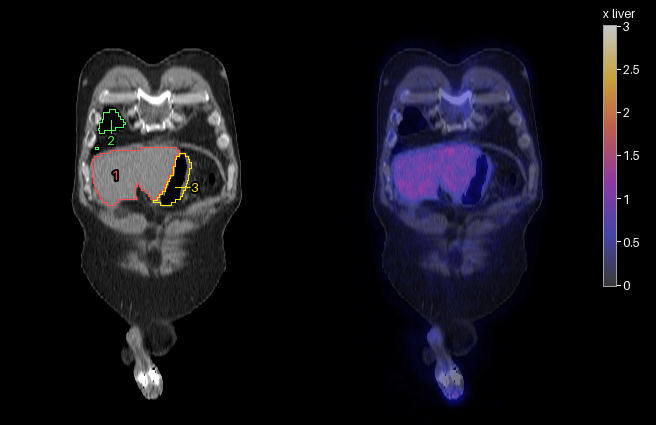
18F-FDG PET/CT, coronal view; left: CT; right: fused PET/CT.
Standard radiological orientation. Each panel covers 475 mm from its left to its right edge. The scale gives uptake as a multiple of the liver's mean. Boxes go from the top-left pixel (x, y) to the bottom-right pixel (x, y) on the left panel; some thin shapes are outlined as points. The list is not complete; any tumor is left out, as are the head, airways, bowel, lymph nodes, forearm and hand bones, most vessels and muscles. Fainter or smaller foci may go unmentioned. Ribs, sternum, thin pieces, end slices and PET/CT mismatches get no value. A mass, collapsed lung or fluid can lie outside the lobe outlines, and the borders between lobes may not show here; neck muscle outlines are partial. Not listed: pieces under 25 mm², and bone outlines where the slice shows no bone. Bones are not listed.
The plane lies in the front part of the trunk.
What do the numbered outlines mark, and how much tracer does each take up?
1: liver, mean uptake on this slice 0.9 times the whole liver's mean
2: right middle lobe
3: stomach, mean uptake 0.5 times the liver's
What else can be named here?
Right upper lobe: (105, 109) to (108, 111)